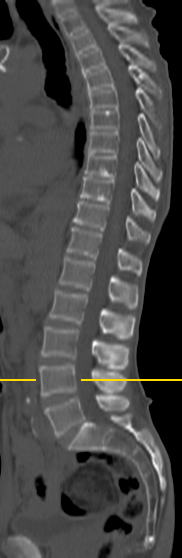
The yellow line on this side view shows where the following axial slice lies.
Level: L4.
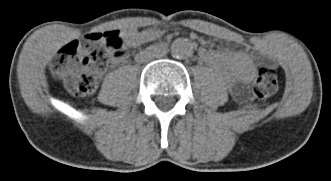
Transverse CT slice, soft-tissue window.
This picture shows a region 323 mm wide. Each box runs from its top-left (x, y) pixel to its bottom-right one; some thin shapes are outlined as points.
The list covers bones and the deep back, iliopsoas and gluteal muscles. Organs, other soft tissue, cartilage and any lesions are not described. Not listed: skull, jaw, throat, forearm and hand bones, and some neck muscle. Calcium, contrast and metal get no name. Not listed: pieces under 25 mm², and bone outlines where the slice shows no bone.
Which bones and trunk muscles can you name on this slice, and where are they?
On this slice:
L4 vertebra: (139, 60) to (191, 146)
Right ilium: outline (49, 97) (79, 110) (88, 120) (77, 122) (71, 119) (64, 112) (55, 108) (49, 102)
Left deep back muscles: (172, 115) to (233, 160)
Right deep back muscles: (97, 115) to (158, 162)
Left psoas: (194, 64) to (225, 105)
Right psoas: (99, 66) to (138, 103)